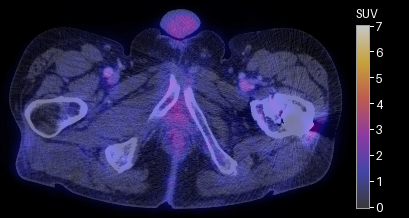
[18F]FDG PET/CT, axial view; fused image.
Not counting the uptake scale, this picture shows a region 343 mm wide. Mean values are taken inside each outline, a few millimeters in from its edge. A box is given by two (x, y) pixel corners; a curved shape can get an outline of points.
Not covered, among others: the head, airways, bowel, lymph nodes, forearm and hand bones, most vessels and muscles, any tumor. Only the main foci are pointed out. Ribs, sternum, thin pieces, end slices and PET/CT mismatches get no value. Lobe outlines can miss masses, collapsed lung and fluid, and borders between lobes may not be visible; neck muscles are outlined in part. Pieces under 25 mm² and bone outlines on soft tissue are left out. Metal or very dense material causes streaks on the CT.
Pelvic level.
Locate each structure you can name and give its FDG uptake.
Anatomy and uptake:
- Left gluteus maximus: (198, 150)-(303, 195); SUVmean 0.8
- Right gluteus maximus: (26, 137)-(146, 192); SUVmean 0.7
- Right iliopsoas: (72, 74)-(97, 96); SUVmean 0.9
- Left ischium and pubic bone: outline (187, 85) (216, 142) (235, 161) (233, 174) (222, 172) (215, 164) (187, 107) (184, 97); SUVmean 1.4
- Right ischium: (105, 137)-(136, 172); SUVmean 1.2
- Right pubic bone: (151, 75)-(178, 118)
- Left femur: (250, 93)-(315, 139); SUVmean 1.2
- Right femur: (25, 97)-(87, 137); SUVmean 0.8